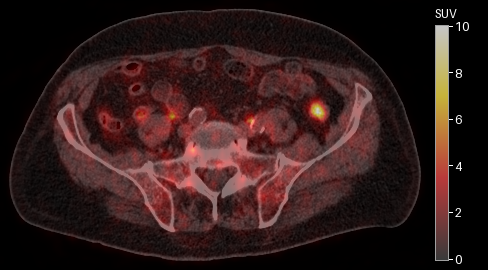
[18F]FDG PET/CT, axial slice; PET fused with CT.
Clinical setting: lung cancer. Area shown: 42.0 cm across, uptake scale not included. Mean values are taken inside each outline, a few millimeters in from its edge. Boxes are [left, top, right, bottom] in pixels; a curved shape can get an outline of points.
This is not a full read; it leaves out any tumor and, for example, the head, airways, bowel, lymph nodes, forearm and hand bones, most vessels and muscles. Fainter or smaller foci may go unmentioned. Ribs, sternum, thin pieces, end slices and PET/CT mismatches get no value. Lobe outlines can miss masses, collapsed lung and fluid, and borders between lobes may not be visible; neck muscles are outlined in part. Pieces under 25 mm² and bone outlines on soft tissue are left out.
The slice passes through the pelvis.
[{"structure": "left iliac artery", "location": "[250, 114, 264, 132]"}, {"structure": "right iliac artery", "location": "[189, 108, 204, 123]"}, {"structure": "left iliac vein", "location": "[239, 122, 255, 137]"}, {"structure": "right iliac vein", "location": "[176, 124, 189, 137]"}, {"structure": "left paraspinal muscles", "location": "[222, 198, 254, 229]", "uptake": "mean SUV 1.1"}, {"structure": "right paraspinal muscles", "location": "[178, 196, 209, 230]", "uptake": "mean SUV 0.8"}, {"structure": "left gluteus maximus", "location": "[286, 182, 351, 221]", "uptake": "mean SUV 0.9"}, {"structure": "right gluteus maximus", "location": "[99, 198, 148, 224]", "uptake": "mean SUV 0.9"}, {"structure": "left gluteus medius", "location": "outline 369,113 377,119 378,130 377,146 368,167 361,172 344,173 296,190 296,182 310,168 358,135", "uptake": "mean SUV 1.2"}, {"structure": "right gluteus medius", "location": "outline 58,138 99,167 134,185 140,191 140,200 127,200 109,190 85,186 75,180 59,157 56,149", "uptake": "mean SUV 1.0"}, {"structure": "left iliacus muscle", "location": "outline 347,99 351,101 351,115 345,132 315,152 300,157 287,152 287,148 304,134 323,138", "uptake": "mean SUV 1.3"}, {"structure": "left psoas muscle", "location": "[264, 108, 295, 140]", "uptake": "mean SUV 1.4"}, {"structure": "right psoas muscle", "location": "[139, 114, 171, 143]", "uptake": "mean SUV 1.9"}, {"structure": "right iliacus muscle", "location": "[92, 145, 146, 166]", "uptake": "mean SUV 1.2"}, {"structure": "left iliac bone", "location": "outline 356,82 369,91 371,98 361,110 351,137 302,170 292,182 288,198 274,223 259,227 258,188 275,175 282,154 292,161 309,161 341,137 352,115", "uptake": "mean SUV 2.0"}, {"structure": "right iliac bone", "location": "outline 68,102 74,105 78,132 88,147 116,167 140,168 146,162 152,175 171,191 174,230 159,224 134,181 67,140 58,113", "uptake": "mean SUV 1.8"}, {"structure": "sacrum", "location": "[149, 139, 278, 212]", "uptake": "mean SUV 2.0"}, {"structure": "vertebra", "location": "[205, 122, 229, 127]"}]
There is increased uptake outside the named organs at [311, 103, 324, 118] (SUV up to 9.9 here). Uptake is also increased at [248, 118, 252, 123] (SUV up to 5.6 here).